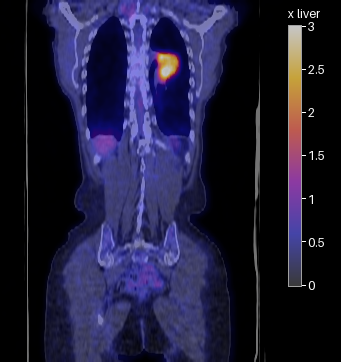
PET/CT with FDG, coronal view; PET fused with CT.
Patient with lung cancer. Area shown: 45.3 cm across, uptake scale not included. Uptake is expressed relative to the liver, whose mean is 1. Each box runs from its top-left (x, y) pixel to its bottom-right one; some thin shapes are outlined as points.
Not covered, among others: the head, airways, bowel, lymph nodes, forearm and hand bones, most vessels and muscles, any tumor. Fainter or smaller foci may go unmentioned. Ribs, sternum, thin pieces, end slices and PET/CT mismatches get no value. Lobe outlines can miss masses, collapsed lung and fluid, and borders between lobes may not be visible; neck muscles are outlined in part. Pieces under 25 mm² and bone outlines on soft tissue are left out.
The plane lies in the back part of the trunk.
The liver is at (96, 137) to (114, 149). Lower lobe of the left lung (149, 56) to (188, 133): about 0.4 x liver. The lower lobe of the right lung is at (86, 37) to (126, 139), about 0.3 x liver. The upper lobe of the left lung is at (151, 19) to (185, 58), about 0.2 x liver. Upper lobe of the right lung, (92, 19) to (123, 49), about 0.2 x liver. Aorta at (156, 72) to (157, 80). Left paraspinal muscles (143, 150) to (179, 242) and (141, 0) to (156, 15): about 0.3 x liver. Right paraspinal muscles (105, 144) to (140, 242) and (119, 0) to (134, 15): about 0.3 x liver. Left gluteus maximus, (154, 237) to (204, 352), about 0.3 x liver. Right gluteus maximus, (64, 240) to (126, 361), about 0.3 x liver. Right gluteus medius at (94, 234) to (98, 242). Left iliac bone (164, 222) to (178, 264): about 0.6 x liver. The right iliac bone is at (97, 225) to (113, 264), about 0.6 x liver. Right ischium: (98, 315) to (102, 324). The sacrum is at (111, 237) to (166, 264), about 0.5 x liver. Left scapula, outline (216, 6) (223, 6) (225, 11) (224, 15) (221, 18) (217, 18) (208, 30) (205, 30) (202, 34) (202, 46) (204, 47) (200, 56) (202, 83) (199, 96) (196, 96) (196, 90) (199, 89) (201, 80) (199, 56) (202, 41) (198, 31) (187, 30) (184, 22) (188, 22) (189, 25) (202, 25) (203, 22) (207, 22) (214, 15), about 0.4 x liver. The right scapula is at outline (59, 3) (67, 3) (71, 15) (74, 16) (77, 22) (82, 22) (83, 25) (85, 22) (95, 19) (92, 24) (89, 24) (88, 27) (83, 27) (77, 34) (77, 68) (73, 72) (77, 86) (74, 86) (72, 80) (72, 69) (75, 65) (76, 31) (64, 15) (64, 12) (59, 8), about 0.4 x liver. Vertebrae (parts of 16 levels) at (137, 0) to (139, 11) and (151, 9) to (155, 11) and (132, 12) to (144, 21) and (126, 19) to (134, 27) and (141, 19) to (150, 27) and (143, 28) to (145, 46) and (131, 31) to (133, 46) and (130, 47) to (145, 58) and (129, 59) to (145, 71) and (129, 72) to (145, 86) and (140, 84) to (145, 96) and (130, 87) to (134, 96) and (143, 97) to (147, 108) and (129, 100) to (134, 108) and (129, 112) to (136, 136) and (143, 112) to (150, 130) and (137, 128) to (152, 155) and (129, 137) to (132, 143) and (152, 150) to (154, 155) and (140, 159) to (144, 171) and (141, 178) to (144, 189) and (137, 193) to (143, 208) and (137, 209) to (142, 224) and (136, 225) to (139, 233). The right ribs are at (121, 19) to (126, 24) and (89, 31) to (96, 40) and (125, 31) to (128, 36) and (127, 44) to (130, 52) and (84, 47) to (89, 52) and (82, 59) to (87, 65) and (82, 72) to (85, 77) and (127, 72) to (128, 77) and (83, 84) to (85, 93) and (126, 84) to (128, 89) and (124, 100) to (128, 105) and (82, 106) to (85, 114) and (124, 122) to (127, 127) and (86, 128) to (88, 136) and (94, 156) to (98, 164). Left ribs at (162, 9) to (176, 21) and (151, 19) to (155, 24) and (181, 31) to (188, 40) and (147, 31) to (150, 36) and (146, 41) to (148, 49) and (187, 47) to (191, 55) and (189, 62) to (194, 71) and (189, 78) to (194, 86) and (146, 81) to (148, 86) and (188, 94) to (192, 102) and (148, 97) to (151, 105) and (190, 109) to (194, 121) and (151, 115) to (155, 124) and (190, 131) to (194, 139) and (186, 153) to (189, 161).
Focal uptake in the chest, left of the midline, next to the lower lobe of the left lung and the upper lobe of the left lung, at (156, 53) to (178, 80): peak above the display maximum of 3 x liver.